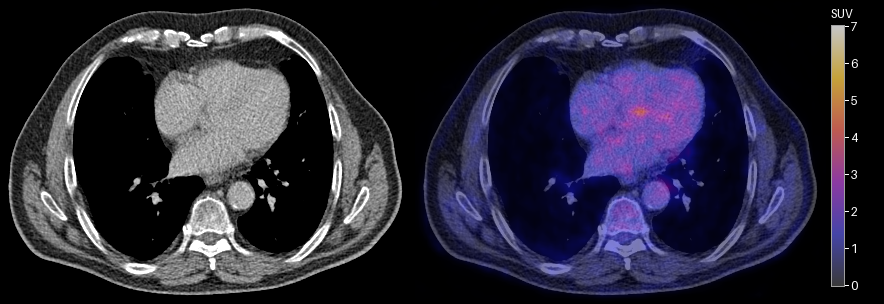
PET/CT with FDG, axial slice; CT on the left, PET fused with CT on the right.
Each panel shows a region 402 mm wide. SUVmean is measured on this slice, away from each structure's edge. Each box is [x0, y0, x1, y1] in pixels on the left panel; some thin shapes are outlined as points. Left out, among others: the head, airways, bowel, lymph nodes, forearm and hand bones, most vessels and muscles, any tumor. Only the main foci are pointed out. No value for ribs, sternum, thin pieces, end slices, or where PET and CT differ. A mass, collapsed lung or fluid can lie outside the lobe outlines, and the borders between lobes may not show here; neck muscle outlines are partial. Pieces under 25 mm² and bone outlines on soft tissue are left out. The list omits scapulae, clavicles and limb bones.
The slice passes through the chest.
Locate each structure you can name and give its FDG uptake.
The lower lobe of the left lung is at [239, 135, 331, 252], mean SUV 0.5. The lower lobe of the right lung is at [83, 150, 204, 260], mean SUV 0.5. Middle lobe of the right lung, [74, 58, 165, 181], mean SUV 0.3. The upper lobe of the left lung is at [271, 56, 330, 151], mean SUV 0.5. The upper lobe of the right lung is at [82, 176, 96, 188]. The heart muscle is at outline 259,69 278,70 287,78 291,89 290,117 284,132 270,148 258,154 248,154 246,150 261,141 279,120 283,106 280,82 268,75 260,77 251,85 238,108 212,110 246,76, mean SUV 1.9. Left atrium [177, 129, 244, 172]: mean SUV 1.9. Right atrium [152, 81, 201, 140]: mean SUV 1.8. Left ventricle [211, 76, 282, 149]: mean SUV 2.2. Right ventricle, [182, 59, 256, 111], mean SUV 1.8. Aorta [226, 181, 254, 209]: mean SUV 1.8. Left paraspinal muscles [219, 253, 262, 275]: mean SUV 0.8. Right paraspinal muscles, [162, 253, 207, 277], mean SUV 0.7. Sternum at [184, 36, 206, 46]. Vertebrae (parts of two levels), [188, 198, 230, 235] and [189, 242, 230, 255] and [209, 258, 214, 269], mean SUV 1.8. Right ribs at outline 97,59 99,61 85,82 77,101 73,120 68,124 69,105 72,98 83,76 and [65, 158, 76, 194] and outline 78,210 82,210 87,216 104,251 95,245 83,228 82,222 78,218 and [178, 227, 190, 252] and [126, 264, 154, 272]. Left ribs at outline 275,30 305,50 318,67 319,74 295,49 289,48 278,38 272,37 271,32 and [329, 105, 339, 140] and [332, 161, 341, 201] and outline 323,226 327,226 327,229 315,248 299,260 285,261 295,256 and [228, 229, 249, 254].